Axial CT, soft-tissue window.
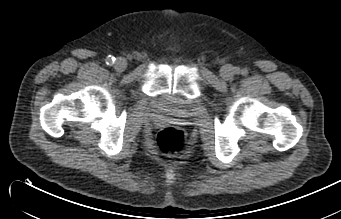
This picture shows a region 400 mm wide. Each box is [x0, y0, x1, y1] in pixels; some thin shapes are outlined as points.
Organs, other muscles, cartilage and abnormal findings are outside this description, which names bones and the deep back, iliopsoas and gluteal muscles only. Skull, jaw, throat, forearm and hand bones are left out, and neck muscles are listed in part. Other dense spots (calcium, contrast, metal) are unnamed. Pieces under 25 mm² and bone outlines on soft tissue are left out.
Pelvis.
Structures:
- Left ischium: [214, 118, 243, 164]
- Left pubic bone: [173, 66, 199, 98]
- Right ischium: [93, 112, 125, 155]
- Right pubic bone: [142, 63, 171, 96]
- Left femur: [228, 97, 302, 150]
- Right femur: [40, 85, 114, 136]
- Left gluteus maximus: [187, 151, 303, 194]
- Right gluteus maximus: outline 37,135 51,143 82,150 120,167 146,180 150,188 146,192 124,189 85,171 58,163 37,145
- Left iliopsoas: [240, 75, 272, 101]
- Right iliopsoas: [78, 62, 108, 80]